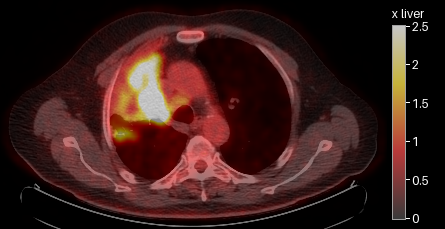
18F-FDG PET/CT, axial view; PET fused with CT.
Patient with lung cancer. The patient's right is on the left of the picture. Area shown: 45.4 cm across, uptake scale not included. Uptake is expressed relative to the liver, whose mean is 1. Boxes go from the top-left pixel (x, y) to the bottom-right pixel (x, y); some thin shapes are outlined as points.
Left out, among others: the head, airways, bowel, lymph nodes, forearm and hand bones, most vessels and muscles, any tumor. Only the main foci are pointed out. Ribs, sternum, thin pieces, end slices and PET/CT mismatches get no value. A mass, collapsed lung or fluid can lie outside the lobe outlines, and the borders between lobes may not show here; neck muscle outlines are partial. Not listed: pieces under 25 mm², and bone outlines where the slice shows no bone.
Chest.
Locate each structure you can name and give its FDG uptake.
[{"structure": "lower lobe of the left lung", "location": "(221, 123) to (289, 173)", "uptake": "about 0.2 x liver"}, {"structure": "lower lobe of the right lung", "location": "(116, 130) to (184, 178)", "uptake": "about 0.5 x liver"}, {"structure": "middle lobe of the right lung", "location": "(123, 94) to (138, 113)"}, {"structure": "upper lobe of the left lung", "location": "(197, 39) to (289, 130)", "uptake": "about 0.2 x liver"}, {"structure": "upper lobe of the right lung", "location": "(111, 115) to (186, 145)"}, {"structure": "aorta", "location": "(169, 62) to (204, 97) and (203, 112) to (229, 145)", "uptake": "about 0.8 x liver"}, {"structure": "left paraspinal muscles", "location": "(206, 179) to (231, 197)", "uptake": "about 0.4 x liver"}, {"structure": "right paraspinal muscles", "location": "(173, 180) to (198, 198)", "uptake": "about 0.4 x liver"}, {"structure": "left scapula", "location": "outline (323, 140) (329, 141) (330, 147) (318, 152) (305, 170) (294, 178) (279, 184) (271, 193) (262, 191) (264, 188) (279, 184) (297, 174) (314, 155) (319, 143)"}, {"structure": "right scapula", "location": "outline (67, 137) (74, 138) (83, 160) (94, 171) (105, 175) (114, 183) (127, 186) (130, 189) (128, 191) (115, 190) (114, 184) (109, 179) (91, 171) (81, 160) (79, 151) (75, 147) (67, 146) (64, 143) (64, 139)"}, {"structure": "sternum", "location": "(176, 31) to (203, 43)"}, {"structure": "vertebrae (parts of two levels)", "location": "(187, 136) to (213, 152) and outline (188, 153) (210, 155) (212, 164) (223, 171) (229, 180) (224, 181) (210, 175) (189, 177) (174, 184) (175, 177) (188, 166) and (201, 192) to (205, 200)"}, {"structure": "right ribs", "location": "outline (116, 73) (108, 105) (111, 143) (109, 147) (104, 131) (104, 103) (107, 91) and outline (181, 155) (184, 155) (186, 165) (173, 176) (171, 185) (153, 188) (156, 181) (167, 175) (180, 162) and (122, 171) to (136, 183)"}, {"structure": "left ribs", "location": "outline (259, 47) (266, 50) (283, 70) (292, 88) (292, 99) (282, 77) and (277, 148) to (291, 168) and outline (216, 153) (222, 162) (239, 173) (253, 177) (254, 181) (234, 182) (230, 174) (215, 163) (214, 156)"}]
An area of increased uptake lies in the chest, right of the midline, next to the upper lobe of the right lung and the middle lobe of the right lung, covering (118, 53) to (172, 125); peak above the display maximum of 2.5 x liver. There is a focus of increased uptake at the edge of the upper lobe of the right lung (up to 2.2 x liver), at (114, 127) to (133, 140). Focal uptake in the chest, right of the midline, at (178, 100) to (185, 103): up to 1.4 x liver.